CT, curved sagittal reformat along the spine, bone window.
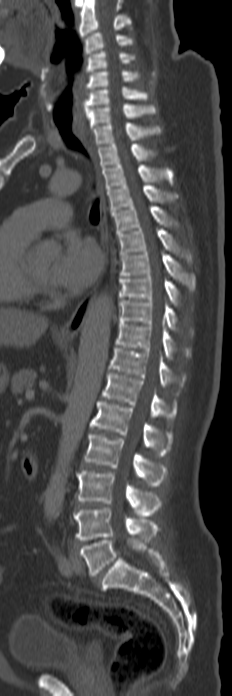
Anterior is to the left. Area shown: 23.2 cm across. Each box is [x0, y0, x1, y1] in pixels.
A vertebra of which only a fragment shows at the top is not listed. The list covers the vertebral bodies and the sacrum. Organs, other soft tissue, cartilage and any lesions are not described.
Vertebral levels from the top down:
- C2: [79, 0, 97, 35] (cut by the top edge)
- C3: [84, 36, 102, 52]
- C4: [89, 54, 105, 68]
- C5: [89, 72, 107, 86]
- C6: [90, 90, 107, 104]
- C7: [87, 108, 110, 122]
- T1: [96, 126, 113, 143]
- T2: [98, 147, 117, 164]
- T3: [103, 168, 124, 185]
- T4: [108, 189, 131, 209]
- T5: [115, 210, 136, 230]
- T6: [120, 232, 144, 251]
- T7: [123, 255, 149, 275]
- T8: [122, 279, 151, 299]
- T9: [121, 303, 151, 320]
- T10: [118, 324, 150, 347]
- T11: [111, 348, 146, 374]
- T12: [105, 375, 139, 401]
- L1: [93, 402, 131, 432]
- L2: [86, 435, 122, 465]
- L3: [79, 471, 113, 501]
- L4: [77, 509, 111, 539]
- L5: [82, 540, 114, 571]
- Sacrum and coccyx: [101, 549, 195, 683]